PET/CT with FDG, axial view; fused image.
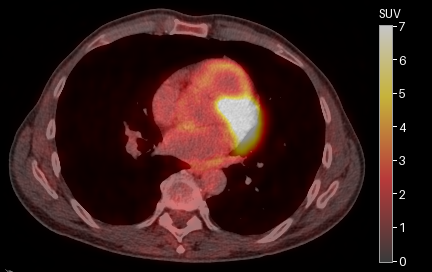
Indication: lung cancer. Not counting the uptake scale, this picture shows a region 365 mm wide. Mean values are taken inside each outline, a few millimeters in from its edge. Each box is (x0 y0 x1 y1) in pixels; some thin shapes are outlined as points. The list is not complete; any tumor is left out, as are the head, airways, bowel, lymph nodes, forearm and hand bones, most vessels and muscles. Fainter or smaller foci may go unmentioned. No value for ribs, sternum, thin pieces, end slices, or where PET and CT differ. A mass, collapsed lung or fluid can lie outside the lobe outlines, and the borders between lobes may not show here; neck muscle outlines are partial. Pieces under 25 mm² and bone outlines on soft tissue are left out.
Thoracic level.
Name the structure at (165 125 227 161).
Left atrium, SUVmean 2.0.
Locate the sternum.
At (170 20 206 36).
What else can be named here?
Myocardium: (219 99 254 136); above SUV 7, the top of the scale
Left scapula: (316 181 338 208)
Right atrium: (152 74 180 124); SUVmean 1.9
Left ventricle: (213 106 221 119)
Right lower lobe: (56 100 187 224) and (141 129 161 145); SUVmean 0.4
Right ribs: (55 79 64 98) and (47 120 54 138) and (53 152 60 178) and (71 200 98 227) and (141 203 162 225)
Right deep back muscles: (133 229 174 250); SUVmean 0.9
Right ventricle: (193 57 252 99); SUVmean 2.9
Left lower lobe: (207 114 323 233); SUVmean 0.5
Left upper lobe: outline 213,40 260,46 300,68 314,88 321,113 292,116 244,141 258,124 261,94 244,66 224,53; SUVmean 0.5
Right middle lobe: (59 34 206 130); SUVmean 0.4
Right upper lobe: (145 36 218 56)
Left ribs: (275 46 301 67) and (321 99 329 122) and (322 145 331 167) and (305 180 318 207) and (200 207 215 228) and (258 219 291 242)
Left deep back muscles: (185 233 232 252); SUVmean 0.7
Right scapula: (32 161 57 198)
Vertebrae (parts of three levels): (162 185 204 210) and (161 214 171 222) and (188 217 198 224) and (159 220 201 241) and (178 246 183 252)
Aorta: (179 91 212 124) and (201 169 226 195); SUVmean 2.1